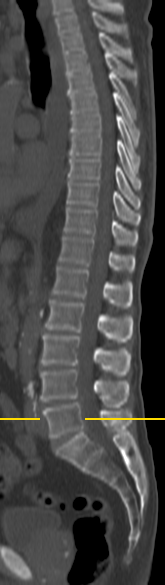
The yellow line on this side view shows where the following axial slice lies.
The line runs through the body of L5.
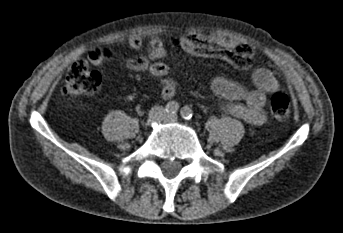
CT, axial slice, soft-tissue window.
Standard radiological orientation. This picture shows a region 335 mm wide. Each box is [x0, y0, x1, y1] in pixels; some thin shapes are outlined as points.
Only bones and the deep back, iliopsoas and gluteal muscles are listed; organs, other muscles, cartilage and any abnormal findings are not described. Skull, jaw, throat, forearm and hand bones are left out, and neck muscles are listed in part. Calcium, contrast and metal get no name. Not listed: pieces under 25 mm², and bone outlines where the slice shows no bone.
On this slice:
- L5 vertebra: outline 152,124 189,127 196,133 202,151 223,167 208,172 197,169 194,176 181,179 174,192 171,211 163,208 166,190 160,180 141,175 153,164 164,178 173,180 183,167 194,162 194,158 167,159 147,152 139,159 123,162 149,139 154,131
- Left ilium: outline 306,123 308,134 305,139 255,172 243,184 236,199 230,202 224,194 230,173 270,158
- Right ilium: outline 32,110 42,116 49,131 64,146 111,167 120,187 114,200 107,196 89,169 30,125
- Sacrum: [120, 166, 129, 174]
- Left deep back muscles: [178, 187, 222, 217]
- Right deep back muscles: [123, 180, 162, 216]
- Left gluteus medius: outline 294,149 297,154 293,162 273,180 259,188 244,191 257,173
- Right gluteus medius: outline 38,135 88,170 99,183 99,191 66,176 38,146 35,140
- Left psoas: [206, 116, 242, 149]
- Right psoas: [103, 112, 137, 142]
- Right iliacus: [73, 146, 92, 155]